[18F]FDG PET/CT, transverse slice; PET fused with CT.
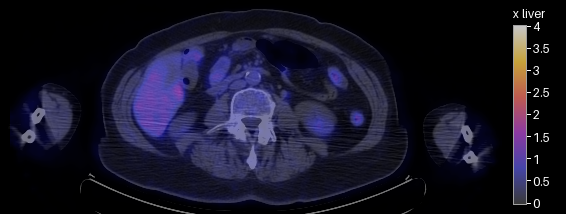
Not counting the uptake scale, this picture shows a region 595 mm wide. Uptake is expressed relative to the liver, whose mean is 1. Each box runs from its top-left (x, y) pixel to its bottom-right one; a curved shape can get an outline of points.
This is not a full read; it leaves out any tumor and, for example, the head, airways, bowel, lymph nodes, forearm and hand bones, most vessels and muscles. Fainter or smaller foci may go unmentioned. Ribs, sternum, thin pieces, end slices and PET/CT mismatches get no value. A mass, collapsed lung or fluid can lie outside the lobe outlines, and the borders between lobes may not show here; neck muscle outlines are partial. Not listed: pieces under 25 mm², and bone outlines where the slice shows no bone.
Abdominal level.
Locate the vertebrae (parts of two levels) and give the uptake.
At (208, 88) to (275, 141) and (236, 129) to (244, 139) and (258, 130) to (268, 144) and (247, 148) to (255, 168); mean uptake 0.6 times the liver's.
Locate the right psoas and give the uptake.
At (205, 96) to (227, 125); mean uptake 0.4 times the liver's.
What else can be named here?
Inferior vena cava: (230, 79) to (245, 89)
Right kidney: (171, 113) to (195, 131)
Right deep back muscles: (193, 137) to (245, 177); mean uptake 0.3 times the liver's
Left psoas: (275, 98) to (296, 127); mean uptake 0.2 times the liver's
Left kidney: (296, 101) to (334, 133)
Liver: (133, 51) to (183, 136); here 0.9 times the whole liver's mean
Left deep back muscles: (259, 139) to (310, 180); mean uptake 0.2 times the liver's
Aorta: (244, 69) to (260, 85)